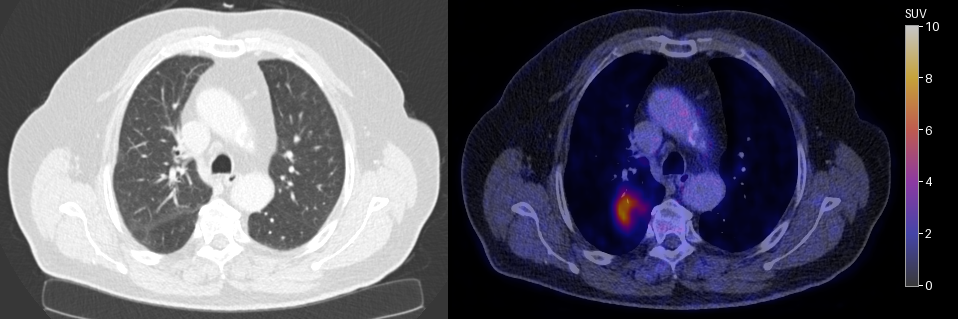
PET/CT with FDG, axial slice (lung window); left: CT; right: fused PET/CT.
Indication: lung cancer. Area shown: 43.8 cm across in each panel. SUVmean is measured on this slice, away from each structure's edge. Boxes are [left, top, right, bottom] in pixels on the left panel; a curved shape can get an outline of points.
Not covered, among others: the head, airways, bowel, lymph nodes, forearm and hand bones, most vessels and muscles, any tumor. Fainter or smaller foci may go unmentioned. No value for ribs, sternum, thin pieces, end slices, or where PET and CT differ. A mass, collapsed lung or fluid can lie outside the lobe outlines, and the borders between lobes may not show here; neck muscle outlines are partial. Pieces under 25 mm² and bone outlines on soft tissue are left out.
Thoracic level.
[{"structure": "left lower lobe", "location": "[249, 204, 318, 251]", "uptake": "SUVmean 0.7"}, {"structure": "right lower lobe", "location": "[129, 222, 191, 254] and [192, 198, 209, 212] and [191, 219, 195, 229]", "uptake": "SUVmean 0.8"}, {"structure": "left upper lobe", "location": "[258, 59, 345, 229]", "uptake": "SUVmean 0.6"}, {"structure": "right upper lobe", "location": "[113, 55, 212, 229]", "uptake": "SUVmean 0.6"}, {"structure": "aorta", "location": "[196, 88, 245, 138] and [230, 173, 272, 211]", "uptake": "SUVmean 2.1"}, {"structure": "left deep back muscles", "location": "[227, 256, 265, 280]", "uptake": "SUVmean 1.3"}, {"structure": "right deep back muscles", "location": "[182, 259, 217, 284]", "uptake": "SUVmean 1.5"}, {"structure": "left scapula", "location": "outline 375,197 387,199 386,204 370,213 363,228 348,245 325,260 318,268 312,268 314,263 339,250 357,232 366,217 371,200"}, {"structure": "right scapula", "location": "outline 67,202 73,202 80,207 94,243 109,258 121,263 126,269 125,272 96,251 79,216 60,209 61,205"}, {"structure": "sternum", "location": "[208, 37, 244, 57]"}, {"structure": "vertebrae (parts of two levels)", "location": "[206, 199, 238, 218] and [198, 213, 243, 269]", "uptake": "SUVmean 2.1"}, {"structure": "right ribs", "location": "[127, 48, 168, 95] and outline 105,172 108,173 112,203 121,231 113,223 105,200 and [195, 225, 200, 238] and [132, 252, 160, 263]"}, {"structure": "left ribs", "location": "[286, 52, 322, 84] and [344, 144, 352, 204] and outline 332,222 335,222 335,224 328,238 318,248 302,254 309,249 307,245 310,241 and [235, 225, 248, 241]"}]
There is a focus of increased uptake in the right lung field, in or next to the right upper lobe (peak SUV 7.8 in this picture), at [163, 190, 193, 228].